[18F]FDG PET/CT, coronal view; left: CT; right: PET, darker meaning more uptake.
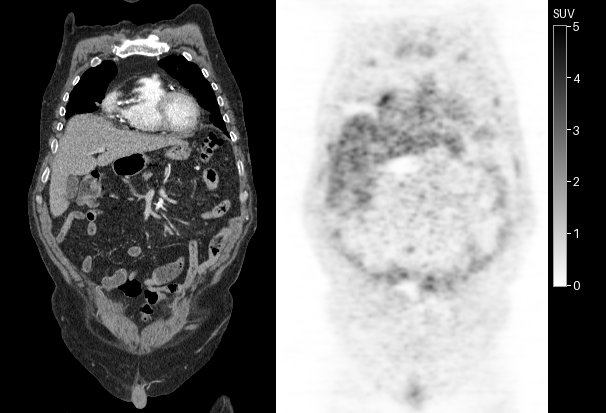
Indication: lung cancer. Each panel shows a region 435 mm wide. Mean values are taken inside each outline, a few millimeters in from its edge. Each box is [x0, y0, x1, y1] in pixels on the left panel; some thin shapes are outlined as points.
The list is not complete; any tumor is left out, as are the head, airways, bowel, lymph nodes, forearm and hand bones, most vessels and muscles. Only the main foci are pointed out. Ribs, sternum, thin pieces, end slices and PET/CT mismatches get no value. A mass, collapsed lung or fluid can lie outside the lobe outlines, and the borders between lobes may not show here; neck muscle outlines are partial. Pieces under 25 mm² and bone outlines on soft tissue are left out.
The plane lies in the front part of the trunk.
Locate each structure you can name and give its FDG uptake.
The gallbladder is at [66, 176, 78, 198], SUVmean about 1.6. Liver outline 76,114 92,114 101,117 117,129 155,136 176,137 181,141 152,150 135,151 115,158 105,165 96,165 86,173 68,176 65,181 64,194 67,206 59,215 53,215 49,206 52,162 66,124: SUVmean about 2.1. Right middle lobe [65, 91, 103, 118]: SUVmean about 0.6. Left upper lobe, outline 171,55 180,55 188,62 193,62 199,68 201,75 208,81 214,94 225,131 213,123 209,117 211,113 198,103 197,97 193,95 191,90 157,63 159,60, SUVmean about 0.6. Right upper lobe, [71, 61, 115, 91], SUVmean about 0.5. Pancreas at [143, 172, 149, 179]. Stomach [112, 152, 149, 175] and [164, 141, 190, 159]: SUVmean about 0.7. Myocardium, [154, 90, 200, 134], SUVmean about 1.3. Right atrium, [101, 91, 124, 118], SUVmean about 2.4. Left ventricle [166, 96, 193, 127]: SUVmean about 1.5. Right ventricle, [125, 79, 165, 133], SUVmean about 1.8. The portal and splenic vein is at [94, 147, 104, 151]. The sternum is at [116, 35, 160, 56]. Right ribs at [91, 57, 100, 65] and [72, 76, 79, 84] and [63, 92, 67, 100] and [60, 107, 65, 114] and [57, 122, 61, 129] and [51, 139, 56, 151] and [41, 167, 48, 181]. The left ribs are at [183, 52, 190, 60] and [202, 68, 208, 76] and [211, 82, 217, 89] and [217, 96, 222, 105] and [223, 113, 228, 121] and [230, 131, 236, 140] and [237, 160, 242, 174].